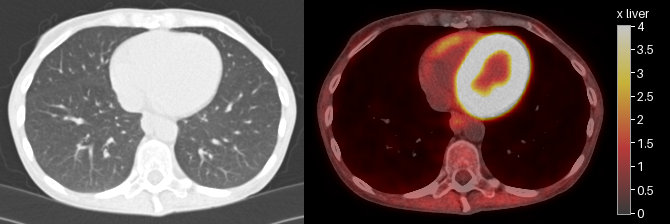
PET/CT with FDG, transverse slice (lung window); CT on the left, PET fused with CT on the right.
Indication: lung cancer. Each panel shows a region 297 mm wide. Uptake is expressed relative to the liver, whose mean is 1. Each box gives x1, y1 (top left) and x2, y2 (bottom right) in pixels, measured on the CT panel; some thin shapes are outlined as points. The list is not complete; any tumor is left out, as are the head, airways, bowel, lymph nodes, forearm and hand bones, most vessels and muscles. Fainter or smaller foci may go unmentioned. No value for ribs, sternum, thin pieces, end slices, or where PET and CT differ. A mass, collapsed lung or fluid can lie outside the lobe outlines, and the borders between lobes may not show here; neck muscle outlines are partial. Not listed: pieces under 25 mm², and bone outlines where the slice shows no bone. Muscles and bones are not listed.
The slice passes through the chest.
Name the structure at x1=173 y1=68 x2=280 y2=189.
Left lower lobe, mean uptake 0.3 times the liver's.
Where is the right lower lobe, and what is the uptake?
At x1=24 y1=83 x2=143 y2=192; mean uptake 0.4 times the liver's.
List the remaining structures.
Left ventricle: x1=158 y1=43 x2=215 y2=104; mean uptake 3.3 times the liver's
Myocardium: outline 195,36 208,39 219,50 222,59 220,81 214,94 203,105 189,112 173,112 162,103 185,105 193,102 204,95 213,81 214,54 205,43 196,42 181,52 160,83 159,99 152,91 154,76 166,58 180,44; above 4 times the liver's mean, the top of the scale
Aorta: x1=156 y1=120 x2=177 y2=141; mean uptake 0.5 times the liver's
Right atrium: x1=110 y1=58 x2=149 y2=105; mean uptake 0.9 times the liver's
Right middle lobe: x1=26 y1=26 x2=146 y2=99; mean uptake 0.3 times the liver's
Inferior vena cava: x1=120 y1=99 x2=142 y2=110
Right ventricle: x1=126 y1=31 x2=192 y2=82; mean uptake 2.2 times the liver's
Left upper lobe: outline 183,26 211,26 222,31 245,45 263,67 238,73 218,87 223,75 223,57 218,46 202,33 173,29; mean uptake 0.3 times the liver's
There is a focus of increased uptake in the chest, near the midline, next to the right lower lobe and the aorta (peak uptake 1.9 times the liver's mean), at x1=143 y1=117 x2=155 y2=126.